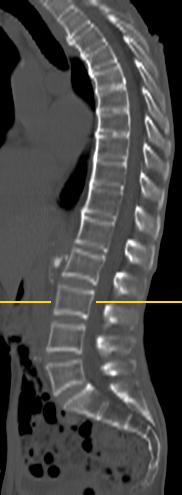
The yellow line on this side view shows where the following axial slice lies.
The slice is at L3.
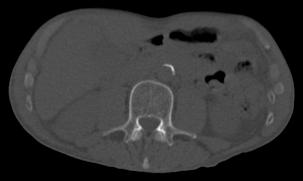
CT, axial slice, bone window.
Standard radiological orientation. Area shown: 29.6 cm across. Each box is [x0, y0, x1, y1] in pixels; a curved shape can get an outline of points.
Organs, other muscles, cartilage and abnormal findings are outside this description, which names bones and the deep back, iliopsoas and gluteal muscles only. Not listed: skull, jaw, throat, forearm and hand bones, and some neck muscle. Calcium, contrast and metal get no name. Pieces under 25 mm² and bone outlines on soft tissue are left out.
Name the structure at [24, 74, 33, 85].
Right 10th rib.
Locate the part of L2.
At [132, 131, 140, 139] and [155, 132, 162, 139] and [143, 159, 148, 167].
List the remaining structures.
Right deep back muscles: [92, 139, 142, 168]
Right 11th rib: [26, 97, 31, 110]
L3 vertebra: outline 144,80 153,80 170,88 173,94 171,124 196,135 196,138 177,133 171,137 173,144 169,145 164,141 163,132 155,130 160,120 154,116 138,117 137,122 142,128 135,131 127,142 122,130 103,134 128,121 132,88
Left 10th rib: [268, 92, 274, 102]
Left deep back muscles: [154, 140, 203, 170]
Left 11th rib: [266, 112, 273, 124]
Right psoas: [100, 86, 123, 127]
Left psoas: [175, 89, 203, 130]